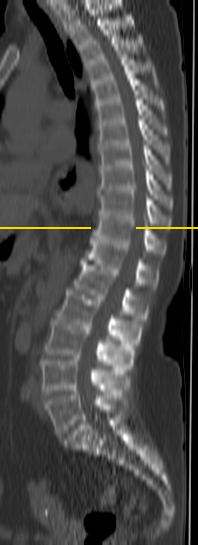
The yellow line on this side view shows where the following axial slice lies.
The line runs through the body of T11.
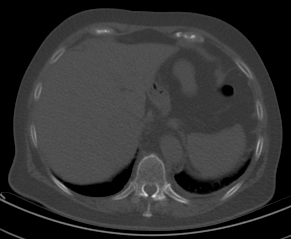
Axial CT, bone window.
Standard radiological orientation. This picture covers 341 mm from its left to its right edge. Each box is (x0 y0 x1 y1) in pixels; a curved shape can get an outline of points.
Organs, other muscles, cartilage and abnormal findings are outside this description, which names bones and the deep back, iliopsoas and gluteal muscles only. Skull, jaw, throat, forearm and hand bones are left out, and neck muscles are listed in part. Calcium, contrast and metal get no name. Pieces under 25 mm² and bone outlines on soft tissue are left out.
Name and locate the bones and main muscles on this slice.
Labeled structures:
- Part of T10: (143 206 150 216)
- T11 vertebra: (131 155 166 204)
- Left 7th rib: (236 61 252 79)
- Left 8th rib: (257 101 262 119)
- Left 9th rib: (255 138 262 159)
- Left 10th rib: (221 183 240 199)
- Left 11th rib: (165 184 188 203)
- Right 7th rib: (50 48 63 63)
- Right 8th rib: (34 84 40 100)
- Right 9th rib: (31 126 36 147)
- Right 10th rib: (52 177 71 195)
- Right 11th rib: (113 182 134 199)
- Left deep back muscles: (153 203 196 216)
- Right deep back muscles: (105 199 144 212)